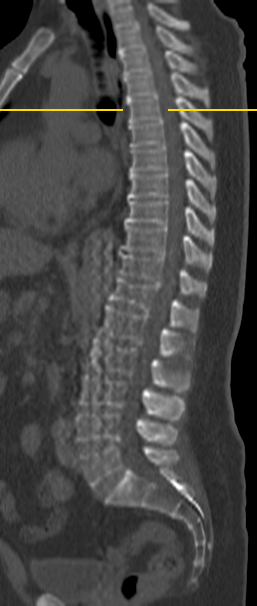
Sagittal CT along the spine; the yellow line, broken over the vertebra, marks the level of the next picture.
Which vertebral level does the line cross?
The slice is at T5.
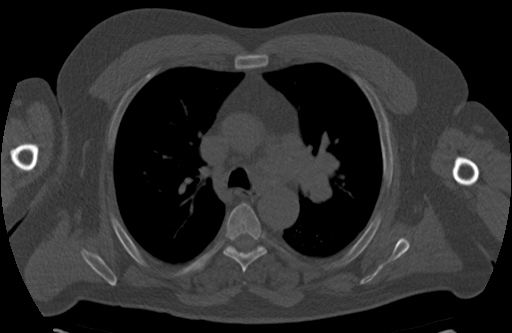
Transverse CT slice, bone window.
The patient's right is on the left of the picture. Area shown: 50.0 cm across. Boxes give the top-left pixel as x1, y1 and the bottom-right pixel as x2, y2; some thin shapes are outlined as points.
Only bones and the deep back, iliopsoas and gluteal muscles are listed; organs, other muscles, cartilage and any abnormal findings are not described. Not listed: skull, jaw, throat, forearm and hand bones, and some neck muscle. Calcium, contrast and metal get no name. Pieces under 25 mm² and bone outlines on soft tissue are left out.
T5 vertebra: x1=226 y1=203 x2=260 y2=239 and x1=223 y1=247 x2=267 y2=270. The left 4th rib is at outline 354,76 373,93 387,120 391,151 390,186 383,175 377,116. Left 5th rib at outline 378,217 376,230 364,249 348,263 334,266 332,264 351,250. Right 4th rib at outline 158,68 126,105 120,116 113,144 109,147 109,131 121,100 132,86. Right 5th rib: outline 112,217 133,242 140,258 145,262 145,266 138,263 127,252 115,232. Right 6th rib: x1=178 y1=241 x2=222 y2=273. Sternum at x1=235 y1=54 x2=267 y2=68. The left humerus is at x1=452 y1=156 x2=478 y2=185. Right humerus: x1=10 y1=143 x2=38 y2=170. The left scapula is at outline 402,237 407,239 408,248 397,258 387,262 370,280 362,283 363,278 372,274 389,258 397,241. Right scapula at outline 83,249 101,258 114,274 116,278 114,284 86,262 81,253. The left deep back muscles are at x1=249 y1=257 x2=294 y2=287. Right deep back muscles at x1=200 y1=259 x2=239 y2=289.